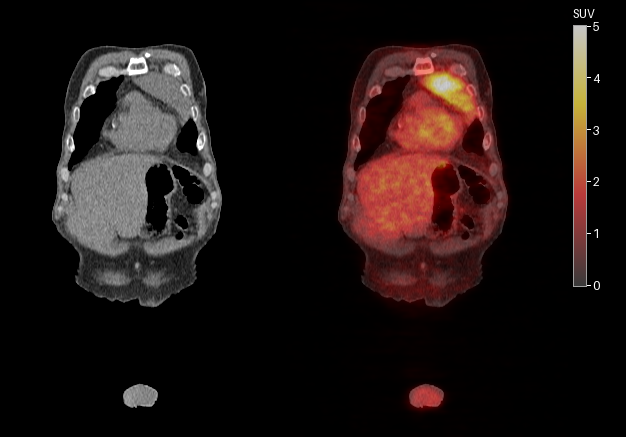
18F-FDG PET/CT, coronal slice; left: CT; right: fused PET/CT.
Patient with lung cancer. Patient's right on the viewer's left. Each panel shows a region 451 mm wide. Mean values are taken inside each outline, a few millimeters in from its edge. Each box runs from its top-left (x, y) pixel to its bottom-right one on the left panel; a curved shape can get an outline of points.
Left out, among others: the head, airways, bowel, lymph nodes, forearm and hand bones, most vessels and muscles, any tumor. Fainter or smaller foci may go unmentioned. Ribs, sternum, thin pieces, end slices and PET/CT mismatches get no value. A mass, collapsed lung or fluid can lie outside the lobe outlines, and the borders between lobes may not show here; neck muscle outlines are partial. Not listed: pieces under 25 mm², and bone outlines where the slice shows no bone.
The plane lies in the front part of the trunk.
Structures:
- Liver: (70, 154) to (159, 243); SUVmean 1.9
- Left lower lobe: (187, 141) to (194, 149)
- Right lower lobe: (68, 154) to (80, 168)
- Right middle lobe: (74, 103) to (112, 155); SUVmean 0.4, well below the liver
- Left upper lobe: (177, 122) to (196, 149)
- Right upper lobe: (81, 77) to (120, 110); SUVmean 0.4, well below the liver
- Stomach: (140, 161) to (176, 235); SUVmean 0.9, below the liver
- Myocardium: (145, 113) to (176, 149); SUVmean 2.3, above the liver
- Left ventricle: (154, 120) to (171, 145); SUVmean 2.6, above the liver
- Right ventricle: (110, 92) to (158, 151); SUVmean 1.9, similar to the liver
- Sternum: (127, 56) to (146, 74)
- Right ribs: (74, 109) to (78, 119) and (67, 137) to (73, 149)
- Left ribs: (175, 68) to (178, 74) and (180, 86) to (188, 93) and (191, 107) to (197, 117) and (197, 133) to (203, 147)
An area of increased uptake lies in the chest, left of the midline, covering (140, 73) to (185, 110); peak above SUV 5, the top of the scale.